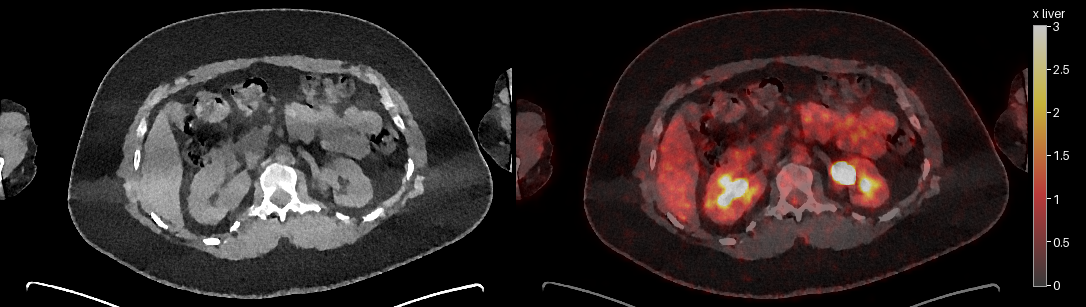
PET/CT with FDG, axial view; left: CT; right: fused PET/CT.
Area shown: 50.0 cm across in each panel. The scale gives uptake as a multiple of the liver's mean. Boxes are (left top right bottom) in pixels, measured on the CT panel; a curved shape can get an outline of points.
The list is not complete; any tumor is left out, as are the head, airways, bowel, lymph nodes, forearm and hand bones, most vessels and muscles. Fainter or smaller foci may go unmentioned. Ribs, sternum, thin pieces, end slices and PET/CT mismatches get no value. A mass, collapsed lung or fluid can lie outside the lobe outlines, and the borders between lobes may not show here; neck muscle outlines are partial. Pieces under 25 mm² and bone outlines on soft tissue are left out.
Abdomen.
| Structure | Location | Uptake |
|---|---|---|
| gallbladder | (167 102 183 118) | - |
| left kidney | (333 159 372 206) | mean uptake 1.3 times the liver's |
| right kidney | (187 162 249 222) | mean uptake 1.7 times the liver's |
| liver | (141 167 180 224) and (146 107 172 150) | mean uptake on this slice 0.9 times the whole liver's mean |
| pancreas | (235 131 266 153) | mean uptake 0.5 times the liver's |
| aorta | (275 144 291 159) | - |
| inferior vena cava | (245 153 261 163) | - |
| left deep back muscles | (288 212 350 247) | mean uptake 0.1 times the liver's |
| right deep back muscles | (224 219 279 256) | mean uptake 0.1 times the liver's |
| left psoas | (300 175 305 194) | - |
| right psoas | (255 186 260 199) | - |
| right humerus | (0 154 3 179) | - |
| vertebra | outline 273,162 294,168 297,171 294,192 298,201 320,209 290,210 283,222 275,212 264,216 247,215 264,202 259,176 | mean uptake 0.6 times the liver's |
| right ribs | (137 125 145 134) and (134 151 139 168) and (152 212 166 228) and (231 222 239 230) and (203 239 219 244) | - |
| left ribs | (394 115 404 128) and (406 158 413 179) and (365 208 380 221) and (337 212 348 219) | - |
On PET there is increased uptake at (315 161 339 184) and (343 177 361 194), in or next to the left kidney (highest among them: peak above 3 times the liver's mean, the top of the scale). Increased uptake in or close to the right kidney lies at (200 175 234 207); peak above 3 times the liver's mean, the top of the scale.